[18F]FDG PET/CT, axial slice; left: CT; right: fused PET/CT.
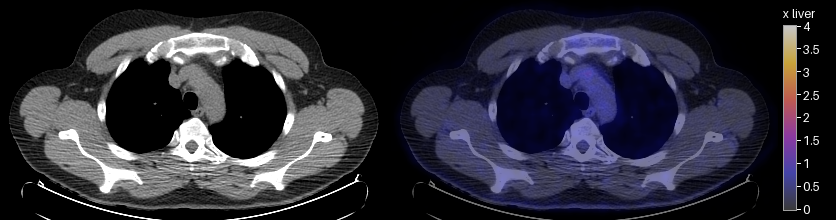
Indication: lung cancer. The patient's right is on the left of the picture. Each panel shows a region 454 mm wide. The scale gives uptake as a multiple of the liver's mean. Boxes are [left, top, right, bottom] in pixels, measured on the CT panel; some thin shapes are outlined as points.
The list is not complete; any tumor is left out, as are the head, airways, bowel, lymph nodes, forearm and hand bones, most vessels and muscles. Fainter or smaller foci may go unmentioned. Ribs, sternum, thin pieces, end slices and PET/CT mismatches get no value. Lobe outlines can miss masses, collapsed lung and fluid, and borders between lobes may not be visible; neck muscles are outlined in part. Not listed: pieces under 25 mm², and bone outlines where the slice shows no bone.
Chest.
Outlined structures:
Upper lobe of the left lung: [210, 60, 285, 157]; about 0.2 x liver
Upper lobe of the right lung: [106, 60, 189, 152]; about 0.2 x liver
Aorta: [195, 77, 225, 120]; about 0.7 x liver
Left paraspinal muscles: [196, 160, 223, 181]; about 0.3 x liver
Right paraspinal muscles: [157, 157, 187, 181]; about 0.3 x liver
Right clavicle: [174, 56, 182, 62]
Left scapula: outline 318,131 330,134 330,139 316,142 305,156 288,167 282,188 277,188 268,180 251,184 257,174 278,169 301,156 308,150; about 0.4 x liver
Right scapula: outline 69,129 75,130 80,145 87,153 115,168 132,169 141,182 132,178 119,178 108,191 102,191 100,186 104,174 98,163 83,154 75,141 59,136 61,131
Sternum: [169, 33, 229, 55]
Vertebrae (parts of two levels): [181, 119, 207, 134] and [170, 132, 217, 163]
Right ribs: [116, 60, 128, 76] and [98, 102, 105, 121] and [170, 132, 178, 144] and [109, 144, 136, 159]
Left ribs: [247, 55, 257, 65] and [273, 71, 284, 90] and [283, 114, 293, 133] and outline 209,137 220,151 231,158 250,159 269,152 273,155 265,162 251,166 231,160 222,161 207,146 206,140